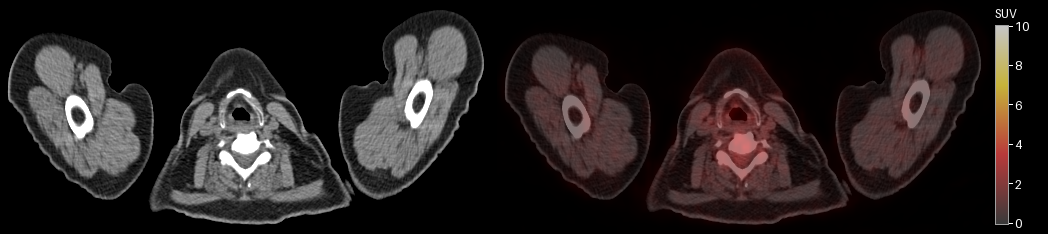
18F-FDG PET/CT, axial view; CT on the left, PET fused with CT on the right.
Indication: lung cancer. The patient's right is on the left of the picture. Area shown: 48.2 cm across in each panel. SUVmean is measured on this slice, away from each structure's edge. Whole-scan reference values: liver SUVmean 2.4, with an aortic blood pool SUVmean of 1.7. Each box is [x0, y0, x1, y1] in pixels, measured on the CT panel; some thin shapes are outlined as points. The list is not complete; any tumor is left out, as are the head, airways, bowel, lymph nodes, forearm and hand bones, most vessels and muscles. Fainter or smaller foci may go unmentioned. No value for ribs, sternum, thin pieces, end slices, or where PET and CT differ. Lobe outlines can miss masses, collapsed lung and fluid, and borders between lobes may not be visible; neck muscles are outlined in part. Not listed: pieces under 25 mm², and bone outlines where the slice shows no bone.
The slice passes through the middle of the neck.
Left deep back muscles (part) [251, 168, 272, 193]: SUVmean 0.9. Right deep back muscles (part): [211, 173, 232, 190]. Left humerus, [405, 79, 432, 128], SUVmean 0.7. Right humerus, [65, 95, 92, 138], SUVmean 0.7. The cervical vertebrae (parts of two levels) are at [218, 133, 273, 154] and outline 222,151 225,151 245,170 250,168 261,154 268,153 269,158 266,162 260,162 243,177 231,165 221,162 219,154, SUVmean 2.3.